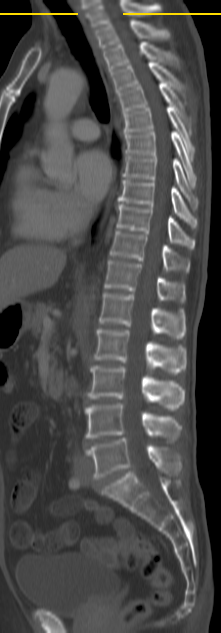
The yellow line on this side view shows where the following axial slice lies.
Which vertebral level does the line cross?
Level: T1.
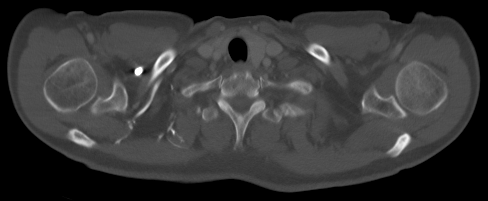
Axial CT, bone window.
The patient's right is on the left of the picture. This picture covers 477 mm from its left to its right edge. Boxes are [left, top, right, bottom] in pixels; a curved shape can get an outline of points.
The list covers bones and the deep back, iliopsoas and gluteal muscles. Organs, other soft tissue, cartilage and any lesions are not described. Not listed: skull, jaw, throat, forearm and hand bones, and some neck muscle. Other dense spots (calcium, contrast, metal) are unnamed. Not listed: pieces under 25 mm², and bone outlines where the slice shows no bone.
On this slice:
- T1 vertebra: [217, 73, 262, 146]
- Part of T2: [254, 101, 280, 121] and [201, 107, 217, 120]
- Left 1st rib: [286, 81, 311, 94]
- Left 2nd rib: [278, 104, 303, 115]
- Right 1st rib: [181, 80, 217, 97]
- Left clavicle: [306, 42, 331, 65]
- Right clavicle: outline 168,48 175,49 174,57 157,77 153,88 147,89 147,82 155,62
- Left humerus: [394, 61, 447, 115]
- Right humerus: [43, 57, 97, 113]
- Left scapula: [362, 87, 409, 119] and [387, 132, 412, 156]
- Right scapula: [88, 79, 127, 115] and [67, 128, 95, 147]
- Left deep back muscles: [248, 119, 279, 149]
- Right deep back muscles: [204, 116, 231, 144]